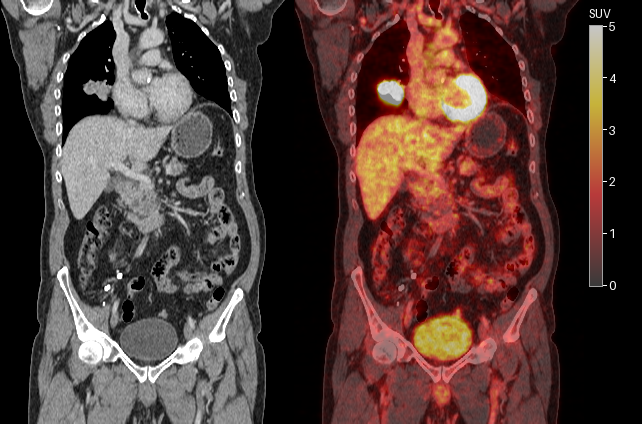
PET/CT with FDG, coronal view; CT on the left, PET fused with CT on the right.
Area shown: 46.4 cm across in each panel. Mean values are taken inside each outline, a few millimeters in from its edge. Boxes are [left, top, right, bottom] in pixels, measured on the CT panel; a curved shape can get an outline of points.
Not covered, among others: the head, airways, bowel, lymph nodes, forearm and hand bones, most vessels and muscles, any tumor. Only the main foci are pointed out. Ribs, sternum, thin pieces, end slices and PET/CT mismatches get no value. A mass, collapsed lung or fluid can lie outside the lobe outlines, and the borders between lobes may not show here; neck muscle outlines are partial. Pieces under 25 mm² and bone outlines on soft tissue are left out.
The plane lies in the middle of the trunk.
Structures:
Urinary bladder: [120, 319, 176, 361]; peak SUV 4.7 in this picture
Gallbladder: [104, 180, 114, 192]
Liver: [62, 116, 172, 219]; SUVmean 2.8
Left lower lobe: outline 213,99 218,99 219,101 228,101 231,115
Right lower lobe: outline 70,90 80,90 80,97 93,109 105,109 111,101 113,106 107,113 93,113 78,119 67,131 63,140 63,94; SUVmean 0.6, well below the liver
Right middle lobe: [63, 71, 114, 93]; SUVmean 0.7, well below the liver
Left upper lobe: [165, 13, 228, 100]; SUVmean 0.6, well below the liver
Right upper lobe: [65, 21, 114, 76]; SUVmean 0.6, well below the liver
Pancreas: [125, 182, 155, 215] and [170, 159, 185, 177]; SUVmean 2.0, below the liver
Stomach: [171, 113, 211, 158]; SUVmean 0.8, well below the liver
Left thyroid lobe: [147, 0, 152, 5]
Myocardium: outline 169,71 177,71 186,77 191,86 193,100 185,115 174,121 162,121 155,115 151,101 161,113 172,114 177,113 186,100 185,88 177,78 161,78 164,73; above SUV 5, the top of the scale
Left atrium: [147, 79, 160, 98]
Right atrium: [112, 77, 147, 117]; SUVmean 2.6, similar to the liver
Left ventricle: [152, 79, 185, 113]; SUVmean 4.9, above the liver
Aorta: [138, 30, 163, 50] and [131, 69, 150, 83]; SUVmean 2.3, below the liver
Left external iliac artery: [188, 317, 193, 327]
Right iliac artery: [112, 300, 117, 312]
Left external iliac vein: [183, 323, 191, 339]; SUVmean 1.4, below the liver
Right iliac vein: [110, 311, 117, 327]
Inferior vena cava: [128, 120, 136, 127]
Portal and splenic vein: outline 108,163 122,163 131,171 147,176 150,183 131,179 113,168 105,168 and [165, 165, 170, 175]; SUVmean 2.3, below the liver
Pulmonary artery: [138, 51, 158, 65]; SUVmean 2.7, similar to the liver
Left gluteus medius: [237, 323, 245, 337]
Right gluteus medius: [45, 289, 61, 339]; SUVmean 0.7
Left gluteus minimus: [227, 308, 240, 342]; SUVmean 0.7
Right gluteus minimus: [61, 293, 71, 337]; SUVmean 0.8
Left iliopsoas: outline 228,295 229,301 226,309 222,311 221,316 205,336 205,340 210,345 212,352 221,353 222,355 221,370 216,378 211,378 206,372 206,355 203,340 194,335 194,328 203,317 219,308; SUVmean 0.8
Right iliopsoas: outline 72,291 89,306 107,308 105,331 96,329 86,318 and [72, 362, 88, 380]; SUVmean 0.8
Left acetabulum and pubic bone: outline 194,338 201,343 201,348 196,357 185,363 173,361 158,373 154,382 150,382 148,378 149,366 157,366 172,355 178,347 184,347 188,341; SUVmean 1.2
Left ilium: outline 236,289 240,289 242,295 232,308 224,325 224,337 219,340 209,339 209,334 222,316 223,311 227,309; SUVmean 1.4
Right hip bone: outline 63,266 67,268 67,284 69,285 70,294 83,313 84,318 96,330 103,332 110,340 114,341 122,352 130,358 131,362 140,368 146,368 146,378 142,382 122,359 115,359 114,361 107,359 105,361 102,357 103,353 101,354 100,349 93,342 86,342 80,339 70,302 57,277 57,272; SUVmean 1.2
Left clavicle: [182, 0, 189, 3]
Right clavicle: [90, 0, 96, 1]
Right femur: [78, 341, 102, 363]; SUVmean 0.8
Right humerus: [20, 0, 52, 14]; SUVmean 0.5
Right ribs: [92, 15, 104, 25] and [78, 32, 84, 40] and [63, 54, 69, 61] and [57, 73, 62, 82] and [54, 90, 59, 98] and [56, 107, 59, 115] and [56, 124, 61, 136] and [56, 144, 60, 157] and [56, 173, 60, 181] and [58, 199, 62, 207]
Left ribs: [173, 8, 179, 12] and [184, 15, 195, 22] and [201, 28, 207, 35] and [218, 45, 222, 53] and [225, 62, 229, 70] and [227, 77, 232, 87] and [230, 90, 235, 100] and [233, 111, 238, 123] and [236, 135, 240, 145] and [236, 163, 240, 172]
On PET there is increased uptake at [143, 326, 146, 329], [151, 347, 154, 350] and [168, 332, 172, 339], in or next to the urinary bladder (highest among them: peak SUV 4.6 in this picture).
Focal uptake in the right lung field, in or next to the right middle lobe, at [83, 81, 105, 104]: peak above SUV 5, the top of the scale.